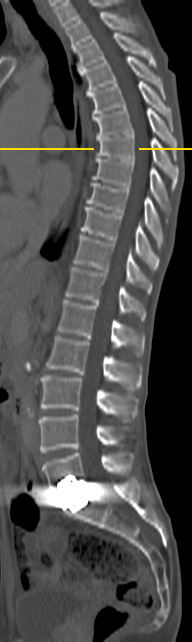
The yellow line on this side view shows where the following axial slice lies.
The slice is at T7.
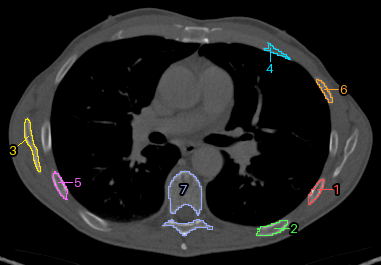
Axial CT, bone window.
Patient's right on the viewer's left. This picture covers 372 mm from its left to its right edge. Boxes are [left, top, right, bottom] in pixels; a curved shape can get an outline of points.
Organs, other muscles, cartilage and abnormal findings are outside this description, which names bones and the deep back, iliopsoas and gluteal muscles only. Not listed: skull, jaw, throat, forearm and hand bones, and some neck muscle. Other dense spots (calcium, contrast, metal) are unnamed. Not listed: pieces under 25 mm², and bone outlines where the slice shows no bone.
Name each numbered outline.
1: left 6th rib
2: left 7th rib
3: right scapula
4: left 3rd rib
5: right 6th rib
6: left 4th rib
7: T7 vertebra
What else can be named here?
Part of T6: [182, 243, 186, 249]
Left 5th rib: [330, 131, 336, 156]
Right 3rd rib: [111, 31, 123, 39]
Right 4th rib: [54, 56, 75, 84]
Right 5th rib: [42, 122, 50, 153]
Right 7th rib: [80, 213, 110, 230]
Sternum: [181, 27, 212, 42]
Left scapula: outline 355,130 357,131 355,146 339,172 333,176 335,169 343,159 346,142
Left deep back muscles: [190, 231, 230, 249]
Right deep back muscles: [142, 230, 179, 249]